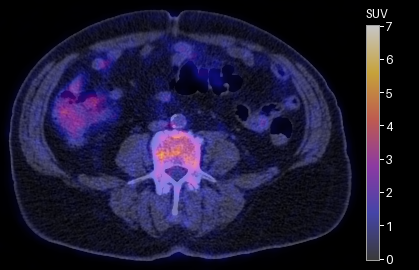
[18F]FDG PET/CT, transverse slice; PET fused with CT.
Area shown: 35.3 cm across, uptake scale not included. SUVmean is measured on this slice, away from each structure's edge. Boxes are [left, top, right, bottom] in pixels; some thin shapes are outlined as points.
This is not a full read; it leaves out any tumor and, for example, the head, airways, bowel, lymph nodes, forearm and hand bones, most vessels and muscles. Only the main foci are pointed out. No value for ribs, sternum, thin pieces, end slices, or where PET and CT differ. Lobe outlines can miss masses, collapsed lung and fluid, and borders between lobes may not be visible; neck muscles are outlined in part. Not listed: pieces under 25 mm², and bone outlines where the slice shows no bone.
Abdominal level.
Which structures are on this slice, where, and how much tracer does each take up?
Anatomy and uptake:
- Aorta: [171, 114, 185, 127]
- Inferior vena cava: [149, 120, 165, 130]
- Left deep back muscles: [182, 185, 242, 232]; SUVmean 0.8
- Right deep back muscles: [111, 190, 171, 232]; SUVmean 0.7
- Left psoas: [205, 133, 236, 172]; SUVmean 0.7
- Right psoas: [118, 134, 148, 173]; SUVmean 0.9
- Vertebrae (parts of two levels): outline 166,131 199,139 197,163 214,179 202,178 196,187 190,181 183,181 175,213 172,212 174,186 170,181 163,184 160,193 151,178 130,183 153,171 152,143 157,133 and [163, 185, 170, 192]; SUVmean 3.1